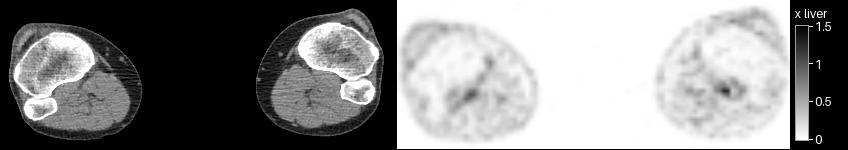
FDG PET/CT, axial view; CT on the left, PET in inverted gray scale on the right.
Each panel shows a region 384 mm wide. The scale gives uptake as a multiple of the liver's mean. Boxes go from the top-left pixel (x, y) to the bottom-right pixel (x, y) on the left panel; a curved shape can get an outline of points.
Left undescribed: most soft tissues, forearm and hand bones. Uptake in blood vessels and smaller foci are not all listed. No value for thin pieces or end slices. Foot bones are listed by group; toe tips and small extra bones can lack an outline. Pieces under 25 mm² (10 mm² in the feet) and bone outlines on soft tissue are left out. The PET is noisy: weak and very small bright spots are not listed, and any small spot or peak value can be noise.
At or near the knees.
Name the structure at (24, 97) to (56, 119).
Right fibula, mean uptake 0.1 times the liver's.
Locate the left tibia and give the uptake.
At (298, 22) to (377, 81); mean uptake 0.1 times the liver's.
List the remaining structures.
Right tibia: (14, 32) to (93, 98); mean uptake 0.1 times the liver's
Left fibula: (341, 79) to (373, 104); mean uptake 0.2 times the liver's